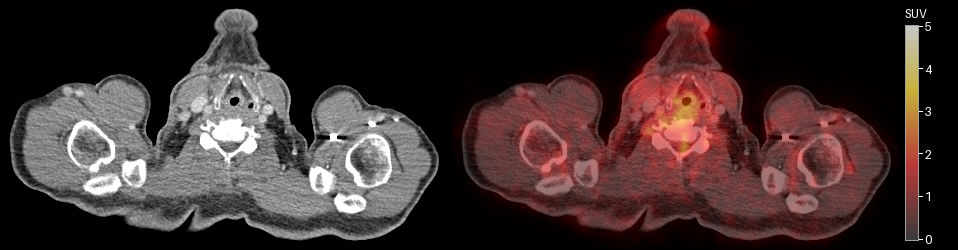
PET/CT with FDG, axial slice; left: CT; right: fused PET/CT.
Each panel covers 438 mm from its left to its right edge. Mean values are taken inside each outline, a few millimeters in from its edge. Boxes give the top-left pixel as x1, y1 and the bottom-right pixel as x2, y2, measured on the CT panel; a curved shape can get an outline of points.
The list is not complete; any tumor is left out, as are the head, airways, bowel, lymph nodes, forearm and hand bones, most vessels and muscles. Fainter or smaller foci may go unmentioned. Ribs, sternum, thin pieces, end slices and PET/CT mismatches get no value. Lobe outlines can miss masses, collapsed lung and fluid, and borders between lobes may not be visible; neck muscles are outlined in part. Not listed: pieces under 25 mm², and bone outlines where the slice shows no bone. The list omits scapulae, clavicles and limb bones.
The slice passes through the middle of the neck.
Structures:
Left deep back muscles (part): x1=236 y1=159 x2=252 y2=181; SUVmean 1.2
Right deep back muscles (part): x1=199 y1=160 x2=216 y2=178
Cervical vertebrae (parts of two levels): x1=200 y1=121 x2=259 y2=140 and x1=200 y1=135 x2=224 y2=154 and x1=240 y1=138 x2=256 y2=149 and x1=229 y1=149 x2=254 y2=157; SUVmean 1.9
A focus of increased uptake lies in the middle of the neck, near the midline, next to the spine, at x1=221 y1=96 x2=244 y2=120; peak SUV 3.2 in this picture. A focus of increased uptake lies in the middle of the neck, near the midline, next to the spine, at x1=229 y1=141 x2=234 y2=151; peak SUV 2.8 in this picture. At the edge of a vertebra, degenerative change or muscle can take up FDG; infection, inflammation or a tumor can look the same.